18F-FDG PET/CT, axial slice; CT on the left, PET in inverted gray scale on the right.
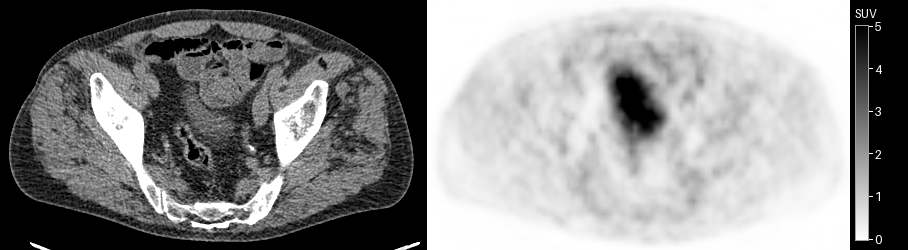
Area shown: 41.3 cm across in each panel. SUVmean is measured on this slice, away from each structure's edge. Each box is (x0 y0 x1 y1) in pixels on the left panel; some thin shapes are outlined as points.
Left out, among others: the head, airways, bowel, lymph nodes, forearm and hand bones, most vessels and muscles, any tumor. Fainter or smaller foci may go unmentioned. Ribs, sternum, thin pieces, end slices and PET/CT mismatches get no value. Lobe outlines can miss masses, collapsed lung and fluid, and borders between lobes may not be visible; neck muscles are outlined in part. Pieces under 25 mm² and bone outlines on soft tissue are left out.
Pelvis.
Left iliac artery at (266 65 283 82). Right iliac or femoral artery at (133 62 145 75). Left iliac vein (252 80 269 125): mean SUV 1.1. Right iliac vein, (143 73 159 98), mean SUV 1.2. Left gluteus maximus (273 160 380 222): mean SUV 0.6. Right gluteus maximus outline 44,154 80,163 105,174 156,211 159,221 127,215 76,193 46,169: mean SUV 0.5. Left gluteus medius (298 85 383 176): mean SUV 0.7. Right gluteus medius, outline 50,80 57,86 63,112 91,140 101,156 115,160 125,168 125,176 116,175 94,159 60,158 43,152 33,130 33,102 41,86, mean SUV 0.7. The left gluteus minimus is at outline 340,82 349,86 348,115 328,138 312,147 334,109 335,88, mean SUV 0.7. Right gluteus minimus outline 66,76 74,79 89,112 108,134 114,149 90,135 69,109 63,90: mean SUV 0.8. Left iliopsoas muscle, (269 56 343 105), mean SUV 0.7. The right iliopsoas muscle is at (76 54 145 107), mean SUV 0.8. Left iliac bone, (273 80 328 164) and (261 176 280 210), mean SUV 1.2. The right pelvic bone is at outline 95,73 102,74 112,89 142,116 142,166 159,188 159,204 153,206 149,201 132,163 93,112 90,77, mean SUV 0.9. The sacrum is at (163 190 266 229), mean SUV 1.0.
Further areas of uptake in the abdomen or pelvis: (187 74 233 132); peak above the display maximum of SUV 5.